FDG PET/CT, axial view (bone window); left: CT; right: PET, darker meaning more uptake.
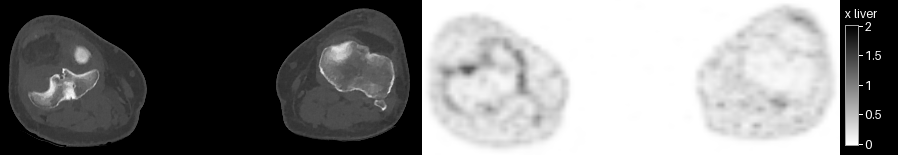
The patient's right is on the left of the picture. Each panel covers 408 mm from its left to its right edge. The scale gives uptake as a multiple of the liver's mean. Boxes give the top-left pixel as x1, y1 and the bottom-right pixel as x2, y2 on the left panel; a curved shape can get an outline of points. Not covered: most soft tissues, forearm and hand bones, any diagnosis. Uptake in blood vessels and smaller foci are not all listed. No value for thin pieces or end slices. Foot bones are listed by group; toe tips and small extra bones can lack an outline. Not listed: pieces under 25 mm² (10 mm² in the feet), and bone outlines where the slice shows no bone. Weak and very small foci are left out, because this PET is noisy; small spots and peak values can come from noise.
At or near the knees.
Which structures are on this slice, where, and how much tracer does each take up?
Anatomy and uptake:
- Right femur: x1=69 y1=45 x2=93 y2=64
- Left fibula: x1=373 y1=97 x2=388 y2=110
- Left tibia: x1=319 y1=37 x2=395 y2=98; mean uptake 0.1 times the liver's
- Right tibia: x1=26 y1=63 x2=99 y2=108; mean uptake 0.2 times the liver's